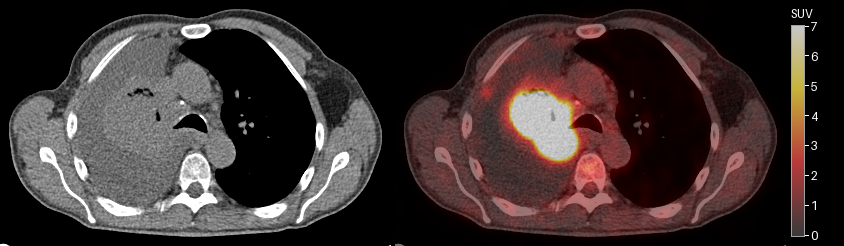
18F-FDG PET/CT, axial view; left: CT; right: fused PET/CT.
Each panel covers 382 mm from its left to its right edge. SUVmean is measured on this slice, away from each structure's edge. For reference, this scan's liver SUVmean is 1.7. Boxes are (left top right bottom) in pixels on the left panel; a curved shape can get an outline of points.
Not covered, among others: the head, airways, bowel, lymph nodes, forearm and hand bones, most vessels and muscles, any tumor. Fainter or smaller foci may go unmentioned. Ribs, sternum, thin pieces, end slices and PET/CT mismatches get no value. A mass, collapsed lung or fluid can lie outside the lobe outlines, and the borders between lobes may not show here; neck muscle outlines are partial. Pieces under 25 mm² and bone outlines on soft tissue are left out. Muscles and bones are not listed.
Chest.
Outlined structures:
Left lower lobe: (216 157 299 205); SUVmean 0.4, well below the liver
Left upper lobe: (180 29 315 176); SUVmean 0.3, well below the liver
Aorta: (205 131 235 167) and (186 63 210 102); SUVmean 1.2, below the liver
An area of increased uptake lies in the chest, right of the midline, covering (110 85 186 163); peak above SUV 7, the top of the scale.